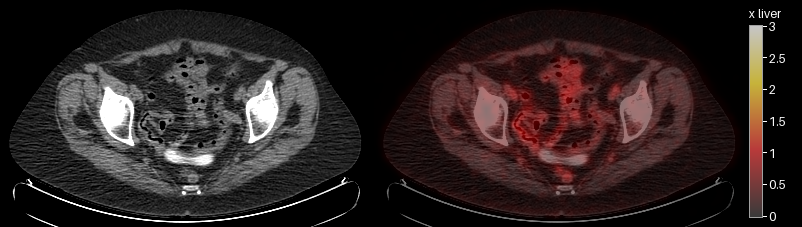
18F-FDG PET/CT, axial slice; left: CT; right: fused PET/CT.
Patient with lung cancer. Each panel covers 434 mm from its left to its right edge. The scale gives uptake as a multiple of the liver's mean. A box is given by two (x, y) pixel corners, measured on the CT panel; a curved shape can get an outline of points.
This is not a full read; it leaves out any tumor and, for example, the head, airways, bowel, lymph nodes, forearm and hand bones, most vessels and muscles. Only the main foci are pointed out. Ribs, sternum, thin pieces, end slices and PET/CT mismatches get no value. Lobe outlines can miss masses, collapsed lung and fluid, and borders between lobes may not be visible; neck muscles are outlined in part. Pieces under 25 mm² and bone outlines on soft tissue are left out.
Pelvis.
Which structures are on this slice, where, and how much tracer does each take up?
Outlined structures:
Left external iliac or femoral artery: (239, 87)-(244, 92)
Right external iliac or femoral artery: (130, 85)-(136, 91)
Left external iliac or femoral vein: (234, 91)-(242, 100)
Right external iliac or femoral vein: (134, 90)-(142, 100)
Left gluteus maximus: outline (309, 128) (312, 131) (309, 143) (275, 166) (236, 187) (224, 191) (213, 188) (217, 180) (233, 166); mean uptake 0.2 times the liver's
Right gluteus maximus: outline (72, 137) (87, 140) (146, 167) (168, 185) (168, 193) (162, 195) (148, 191) (107, 173) (72, 149); mean uptake 0.2 times the liver's
Left gluteus medius: (286, 78)-(314, 134); mean uptake 0.3 times the liver's
Right gluteus medius: (57, 86)-(85, 135); mean uptake 0.3 times the liver's
Left gluteus minimus: (274, 79)-(292, 129); mean uptake 0.3 times the liver's
Right gluteus minimus: (84, 86)-(105, 133)
Left iliopsoas: outline (273, 65) (277, 72) (276, 75) (268, 80) (257, 94) (246, 96) (247, 88)
Right iliopsoas: (100, 72)-(133, 98); mean uptake 0.4 times the liver's
Left ilium and acetabulum: (246, 81)-(277, 142); mean uptake 0.4 times the liver's
Right ilium and acetabulum: (100, 87)-(133, 145); mean uptake 0.4 times the liver's
Coccyx or lowest sacrum: (182, 186)-(200, 193)